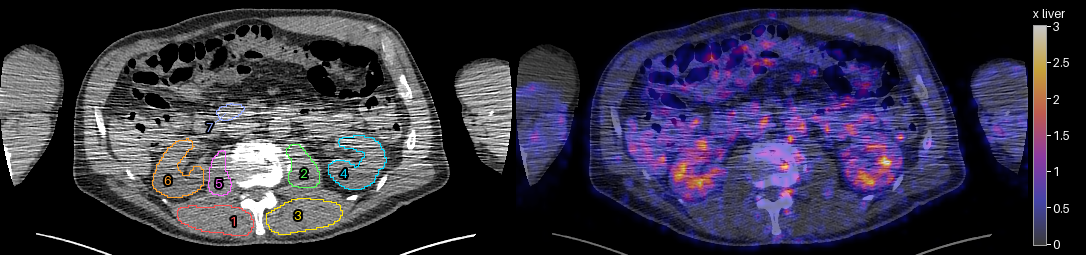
[18F]FDG PET/CT, axial slice; left: CT; right: fused PET/CT.
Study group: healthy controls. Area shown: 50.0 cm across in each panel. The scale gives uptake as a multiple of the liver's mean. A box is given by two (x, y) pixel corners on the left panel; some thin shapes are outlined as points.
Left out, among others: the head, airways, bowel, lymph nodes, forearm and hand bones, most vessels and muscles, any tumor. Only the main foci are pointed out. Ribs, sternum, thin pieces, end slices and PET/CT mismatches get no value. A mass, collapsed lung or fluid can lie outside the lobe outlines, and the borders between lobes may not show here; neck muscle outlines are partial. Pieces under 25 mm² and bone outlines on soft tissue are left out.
Abdomen.
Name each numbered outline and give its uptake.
1: right paraspinal muscles, about 0.2 x liver
2: left psoas muscle, about 0.2 x liver
3: left paraspinal muscles, about 0.2 x liver
4: left kidney, about 1.4 x liver
5: right psoas muscle, about 0.2 x liver
6: right kidney, about 1.5 x liver
7: pancreas, about 0.7 x liver
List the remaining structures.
Liver: (109, 117)-(152, 177); here 0.9 times the whole liver's mean
Aorta: (267, 117)-(289, 139); about 1.1 x liver
IVC: (226, 121)-(252, 137); about 0.7 x liver
Vertebrae (parts of two levels): (232, 144)-(280, 161) and (241, 171)-(280, 186) and (268, 171)-(276, 177) and (268, 192)-(276, 204) and outline (264, 198) (268, 199) (271, 206) (263, 208) (260, 216) (263, 232) (257, 234) (254, 213) (248, 207) (243, 207) (241, 202) (246, 199) (259, 202)
Right rib: (95, 115)-(103, 134)
Left ribs: (400, 76)-(410, 97) and (408, 130)-(414, 147) and (378, 176)-(385, 187)
On PET there is increased uptake at (345, 174)-(357, 184) and (364, 156)-(374, 165), in or next to the left kidney (brightest of these: peak above the display maximum of 3 x liver). On PET there is increased uptake at (160, 164)-(169, 178) and (177, 178)-(191, 186), in or next to the right kidney (brightest of these: up to 2.8 x liver).